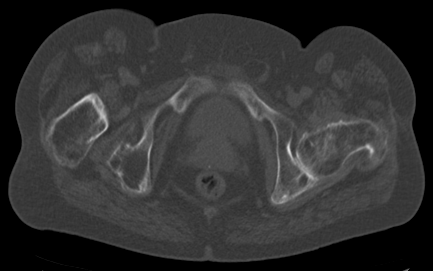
Transverse CT slice, bone window.
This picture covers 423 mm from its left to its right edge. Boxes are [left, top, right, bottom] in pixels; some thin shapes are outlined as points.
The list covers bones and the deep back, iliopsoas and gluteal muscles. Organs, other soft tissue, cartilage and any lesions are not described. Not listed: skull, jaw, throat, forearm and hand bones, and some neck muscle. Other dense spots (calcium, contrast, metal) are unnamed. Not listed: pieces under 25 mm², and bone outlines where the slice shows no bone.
Pelvis.
Structures:
Left pelvic bone: outline 230,82 249,85 270,108 291,120 294,127 289,149 322,177 319,184 301,193 296,200 272,204 270,194 277,180 277,144 272,125 266,119 253,118 237,96 226,92
Right pelvic bone: outline 190,76 205,77 211,82 212,90 192,99 183,112 173,110 168,104 160,108 152,122 148,164 151,189 148,193 126,192 116,180 107,159 118,145 137,144 143,136 144,117 165,104
Left femur: [295, 118, 389, 180]
Right femur: [44, 92, 110, 166]
Left gluteus maximus: outline 386,165 394,168 394,183 389,195 380,203 283,240 249,243 235,241 230,235 233,221 240,217 309,210 330,197 365,184
Right gluteus maximus: [55, 173, 186, 241]
Left iliopsoas muscle: [315, 94, 340, 116]
Right iliopsoas muscle: [101, 82, 119, 103]